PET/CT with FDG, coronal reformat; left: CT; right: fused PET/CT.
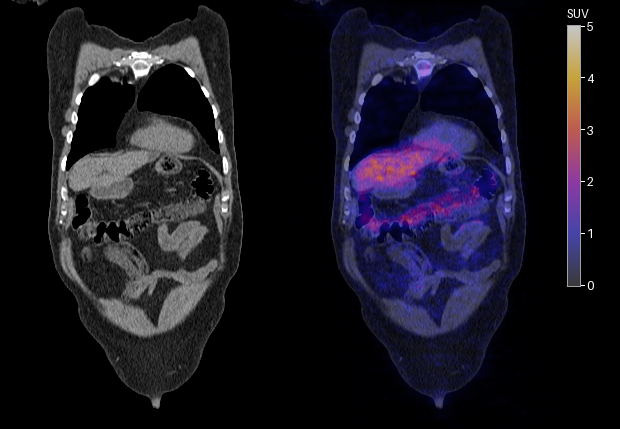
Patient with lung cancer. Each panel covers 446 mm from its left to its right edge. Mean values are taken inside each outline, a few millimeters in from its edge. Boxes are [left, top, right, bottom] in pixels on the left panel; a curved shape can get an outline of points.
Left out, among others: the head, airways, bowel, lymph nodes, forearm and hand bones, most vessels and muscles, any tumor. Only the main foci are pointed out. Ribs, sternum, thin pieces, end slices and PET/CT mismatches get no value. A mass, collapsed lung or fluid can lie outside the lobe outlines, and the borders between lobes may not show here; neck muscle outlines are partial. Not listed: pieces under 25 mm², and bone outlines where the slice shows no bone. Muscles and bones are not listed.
The plane lies in the front part of the trunk.
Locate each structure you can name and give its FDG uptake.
Anatomy and uptake:
- Liver: [68, 152, 160, 192]; SUVmean about 2.2
- Right lower lobe: [67, 161, 71, 168]
- Right middle lobe: [68, 105, 123, 162]; SUVmean about 0.2
- Left upper lobe: [138, 66, 218, 153]; SUVmean about 0.2
- Right upper lobe: [82, 84, 133, 111]; SUVmean about 0.3
- Stomach: [90, 178, 132, 199] and [154, 155, 181, 175]; SUVmean about 0.9
- Right ventricle: [132, 118, 189, 151]; SUVmean about 1.1